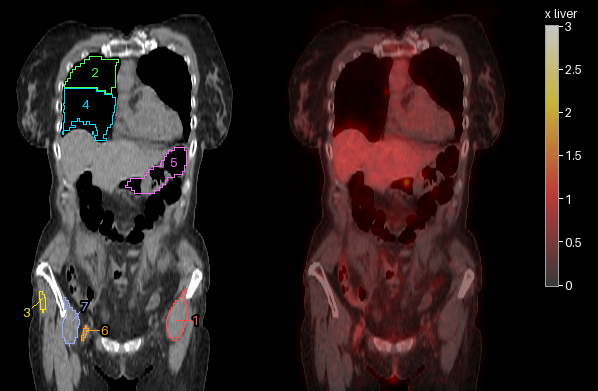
[18F]FDG PET/CT, coronal reformat; CT on the left, PET fused with CT on the right.
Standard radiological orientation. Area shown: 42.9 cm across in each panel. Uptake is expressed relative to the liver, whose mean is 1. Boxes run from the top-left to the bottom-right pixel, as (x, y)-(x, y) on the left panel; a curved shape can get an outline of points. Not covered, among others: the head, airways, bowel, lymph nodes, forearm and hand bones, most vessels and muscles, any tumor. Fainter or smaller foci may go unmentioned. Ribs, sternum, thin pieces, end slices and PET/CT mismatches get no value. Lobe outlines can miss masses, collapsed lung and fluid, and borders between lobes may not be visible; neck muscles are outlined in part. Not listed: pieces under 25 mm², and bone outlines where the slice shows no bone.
The plane lies in the front part of the trunk.
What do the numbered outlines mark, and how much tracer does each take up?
1: left iliopsoas, mean uptake 0.3 times the liver's
2: right upper lobe, mean uptake 0.2 times the liver's
3: right gluteus medius
4: right middle lobe, mean uptake 0.2 times the liver's
5: stomach, mean uptake 0.3 times the liver's
6: right external iliac or femoral artery
7: right iliopsoas, mean uptake 0.3 times the liver's
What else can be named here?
Liver: (61, 128)-(166, 190); mean uptake on this slice 0.9 times the whole liver's mean
Left upper lobe: (138, 50)-(190, 137); mean uptake 0.1 times the liver's
Myocardium: (160, 113)-(181, 137)
Right atrium: (118, 97)-(123, 112)
Left ventricle: (168, 119)-(176, 130)
Right ventricle: (123, 91)-(168, 140); mean uptake 0.6 times the liver's
Aorta: (117, 69)-(133, 90)
Pulmonary artery: (144, 88)-(148, 90)
Right gluteus minimus: (44, 282)-(54, 315)
Left ilium: (187, 269)-(201, 296)
Left pubic bone near the pubic tubercle: (124, 341)-(140, 349)
Right ilium: outline (41, 263) (47, 263) (50, 266) (53, 281) (58, 288) (63, 303) (65, 315) (61, 315) (49, 282) (46, 281) (42, 274) (37, 274) (38, 266); mean uptake 0.4 times the liver's
Right pubic bone near the pubic tubercle: (102, 338)-(118, 349)
Left clavicle: (139, 34)-(144, 40)
Sternum: (109, 38)-(144, 55)
Right ribs: (82, 53)-(88, 58) and (67, 63)-(71, 71) and (59, 81)-(62, 90) and (56, 103)-(61, 112) and (57, 122)-(61, 130) and (54, 144)-(59, 159)
Left ribs: (168, 47)-(173, 49) and (185, 56)-(189, 65) and (191, 75)-(195, 83) and (191, 97)-(194, 108) and (190, 116)-(195, 127) and (189, 141)-(195, 159)